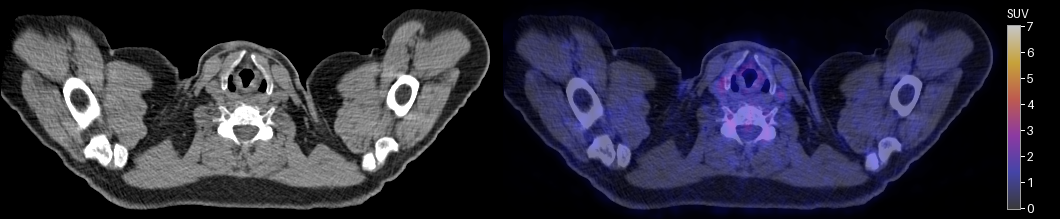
[18F]FDG PET/CT, axial slice; CT on the left, PET fused with CT on the right.
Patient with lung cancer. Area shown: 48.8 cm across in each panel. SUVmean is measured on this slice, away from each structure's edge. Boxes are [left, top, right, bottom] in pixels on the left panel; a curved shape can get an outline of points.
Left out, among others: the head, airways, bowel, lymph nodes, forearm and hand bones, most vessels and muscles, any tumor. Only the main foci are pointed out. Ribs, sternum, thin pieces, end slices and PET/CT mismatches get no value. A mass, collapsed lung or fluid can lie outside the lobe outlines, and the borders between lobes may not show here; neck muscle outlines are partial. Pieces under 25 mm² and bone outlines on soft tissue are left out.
The slice passes through the lower neck.
Left deep back muscles (part) [251, 144, 277, 171]: SUVmean 0.8. Right deep back muscles (part), [204, 141, 233, 166], SUVmean 0.9. The left clavicle is at [362, 153, 374, 169]. The right clavicle is at [114, 145, 127, 166]. Left humerus, [387, 75, 418, 117], SUVmean 0.9. The right humerus is at [63, 77, 100, 129], SUVmean 0.8. The left scapula is at [375, 137, 397, 162], SUVmean 1.0. Right scapula, [84, 136, 112, 164], SUVmean 0.7. The cervical vertebrae (parts of two levels) are at [214, 106, 274, 142] and [263, 127, 271, 132], SUVmean 1.5.